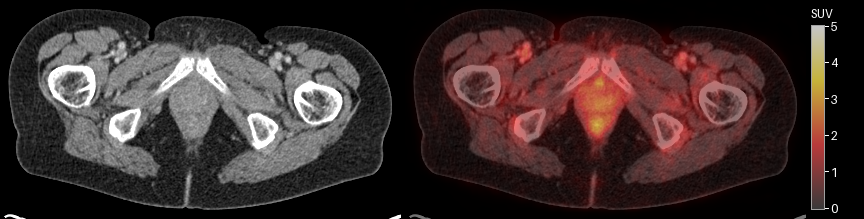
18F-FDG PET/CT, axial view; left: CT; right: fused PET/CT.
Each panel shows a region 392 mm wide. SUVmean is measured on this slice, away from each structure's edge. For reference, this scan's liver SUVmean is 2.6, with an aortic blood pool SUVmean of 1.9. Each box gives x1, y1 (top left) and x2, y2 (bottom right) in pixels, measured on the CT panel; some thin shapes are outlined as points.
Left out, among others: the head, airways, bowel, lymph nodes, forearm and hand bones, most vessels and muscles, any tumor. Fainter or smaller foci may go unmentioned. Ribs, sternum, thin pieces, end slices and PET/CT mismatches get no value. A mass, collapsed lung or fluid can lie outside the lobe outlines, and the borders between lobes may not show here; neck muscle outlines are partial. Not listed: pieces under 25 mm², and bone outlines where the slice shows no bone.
Pelvis.
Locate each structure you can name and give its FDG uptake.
On this slice:
Left gluteus maximus: x1=224 y1=128 x2=337 y2=182; SUVmean 0.5
Right gluteus maximus: x1=62 y1=114 x2=155 y2=175; SUVmean 0.5
Left iliopsoas: x1=287 y1=68 x2=306 y2=85; SUVmean 1.3
Right iliopsoas: x1=91 y1=60 x2=107 y2=78
Left ischium: x1=247 y1=112 x2=276 y2=148; SUVmean 0.9
Left pubic bone: outline 199,57 209,59 216,75 229,89 230,98 222,95 197,71; SUVmean 1.4
Right ischium: x1=110 y1=108 x2=140 y2=141; SUVmean 0.9
Right pubic bone: outline 182,57 192,57 192,70 166,90 153,96; SUVmean 1.5
Left femur: x1=294 y1=81 x2=342 y2=124; SUVmean 0.6
Right femur: x1=48 y1=65 x2=95 y2=107; SUVmean 0.6